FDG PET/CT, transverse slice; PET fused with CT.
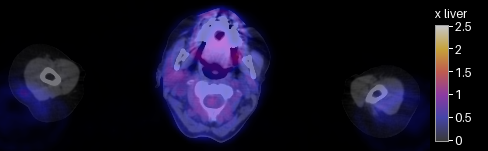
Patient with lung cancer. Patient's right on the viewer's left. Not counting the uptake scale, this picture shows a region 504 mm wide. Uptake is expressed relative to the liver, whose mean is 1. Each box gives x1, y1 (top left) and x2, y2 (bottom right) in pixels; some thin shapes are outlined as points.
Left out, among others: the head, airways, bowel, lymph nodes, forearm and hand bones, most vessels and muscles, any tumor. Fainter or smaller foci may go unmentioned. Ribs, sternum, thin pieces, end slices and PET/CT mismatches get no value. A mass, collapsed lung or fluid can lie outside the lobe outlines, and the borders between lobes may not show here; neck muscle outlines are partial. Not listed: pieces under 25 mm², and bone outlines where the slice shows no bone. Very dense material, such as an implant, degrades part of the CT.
Level of the upper cervical spine.
[{"structure": "left humerus", "location": "x1=366 y1=85 x2=386 y2=102", "uptake": "about 0.2 x liver"}, {"structure": "right humerus", "location": "x1=40 y1=67 x2=60 y2=85", "uptake": "about 0.0 x liver"}, {"structure": "cervical vertebrae (parts of two levels)", "location": "x1=188 y1=80 x2=205 y2=93 and x1=198 y1=84 x2=222 y2=120 and x1=222 y1=85 x2=232 y2=97"}]